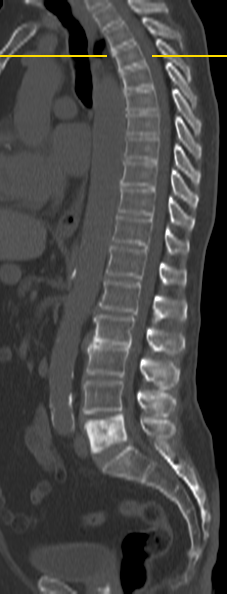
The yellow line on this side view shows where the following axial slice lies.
The slice is at T4.
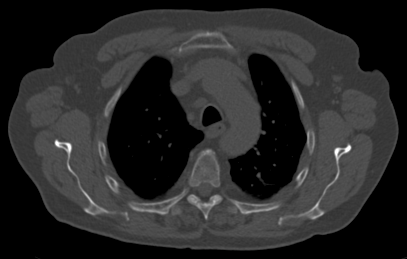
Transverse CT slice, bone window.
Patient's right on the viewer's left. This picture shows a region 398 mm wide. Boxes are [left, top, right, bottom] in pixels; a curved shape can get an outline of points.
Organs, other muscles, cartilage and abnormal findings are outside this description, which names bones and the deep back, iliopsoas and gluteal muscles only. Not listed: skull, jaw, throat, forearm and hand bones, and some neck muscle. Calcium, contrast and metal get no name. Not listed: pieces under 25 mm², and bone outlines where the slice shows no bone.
T4 at [190, 149, 220, 187] and [187, 197, 221, 218]. Part of T5 at [171, 206, 180, 213] and [188, 194, 198, 199] and [210, 194, 220, 199] and [228, 208, 235, 212]. Left rib 2 at [291, 82, 303, 107]. Left rib 3: [307, 131, 314, 155]. Left rib 4 at [295, 168, 307, 187]. The left rib 5 is at [233, 201, 278, 213]. The right rib 2 is at [105, 89, 120, 116]. Right rib 3 at [99, 142, 106, 164]. Right rib 4: [105, 176, 119, 193]. The right rib 5 is at outline 185,189 187,192 166,213 136,210 128,204 161,202 179,195. Sternum: [179, 32, 232, 52]. Left scapula at outline 347,144 351,148 339,158 338,176 320,202 324,212 315,218 291,216 278,222 282,214 303,212 319,199 336,174 334,149. Right scapula at outline 56,139 71,144 69,165 87,194 109,211 126,211 127,217 117,212 91,214 84,210 87,199 77,178 67,166 67,153 55,145. The left paraspinal muscles are at [211, 206, 241, 227]. Right paraspinal muscles at [167, 206, 200, 230].